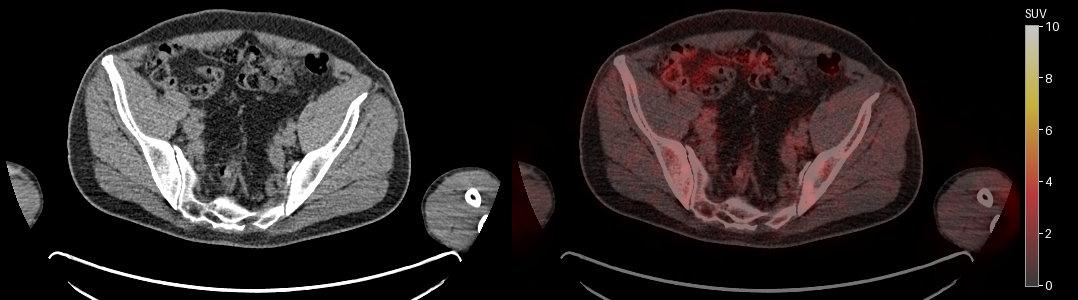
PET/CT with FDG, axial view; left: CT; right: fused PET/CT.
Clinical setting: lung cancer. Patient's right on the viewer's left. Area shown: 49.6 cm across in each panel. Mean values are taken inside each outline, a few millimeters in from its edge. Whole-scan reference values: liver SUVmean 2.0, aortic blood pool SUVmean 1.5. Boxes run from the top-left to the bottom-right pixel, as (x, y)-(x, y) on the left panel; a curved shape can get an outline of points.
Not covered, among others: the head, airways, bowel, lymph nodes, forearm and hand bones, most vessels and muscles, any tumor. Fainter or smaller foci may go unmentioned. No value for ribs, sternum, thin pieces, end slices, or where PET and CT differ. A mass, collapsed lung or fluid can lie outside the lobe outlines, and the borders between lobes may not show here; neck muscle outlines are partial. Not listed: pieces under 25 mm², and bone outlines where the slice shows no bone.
Pelvis.
Left iliac artery: (288, 119)-(294, 129). Right iliac artery at (189, 108)-(202, 118). The left iliac vein is at (278, 128)-(296, 146), mean SUV 1.3, below the liver. The right iliac vein is at (183, 117)-(199, 133). The left gluteus maximus is at outline (375, 179) (384, 182) (385, 189) (382, 197) (374, 203) (335, 213) (296, 229) (280, 229) (283, 222) (290, 221) (317, 202), mean SUV 0.6. Right gluteus maximus, outline (95, 162) (170, 205) (182, 218) (182, 223) (172, 223) (134, 201) (109, 192) (95, 178), mean SUV 0.5. Left gluteus medius (326, 107)-(393, 187): mean SUV 0.8. The right gluteus medius is at (86, 87)-(151, 183), mean SUV 0.8. Left gluteus minimus outline (368, 101) (379, 101) (384, 106) (371, 119) (356, 147) (338, 161) (338, 154) (348, 143) (357, 124) (361, 105): mean SUV 0.8. Right gluteus minimus, outline (100, 76) (105, 76) (110, 85) (117, 112) (131, 138) (124, 135) (107, 110) (98, 90), mean SUV 0.9. Left iliopsoas muscle (295, 77)-(364, 149): mean SUV 0.7. Right iliopsoas muscle, (123, 71)-(188, 136), mean SUV 0.7. Left iliac bone, outline (363, 93) (367, 95) (357, 107) (356, 124) (347, 143) (302, 203) (286, 213) (292, 176) (298, 165) (306, 154) (322, 147) (334, 135) (352, 102), mean SUV 1.3. The right iliac bone is at outline (109, 54) (113, 56) (128, 106) (140, 126) (173, 148) (180, 174) (176, 203) (169, 203) (161, 193) (140, 142) (118, 112) (111, 79) (101, 64) (103, 57), mean SUV 1.4. Sacrum, outline (177, 151) (182, 153) (196, 177) (191, 193) (198, 202) (208, 205) (217, 199) (228, 199) (237, 207) (256, 213) (243, 219) (242, 229) (214, 227) (210, 221) (192, 221) (184, 217) (178, 207) (183, 177) and (254, 205)-(283, 227), mean SUV 1.0.